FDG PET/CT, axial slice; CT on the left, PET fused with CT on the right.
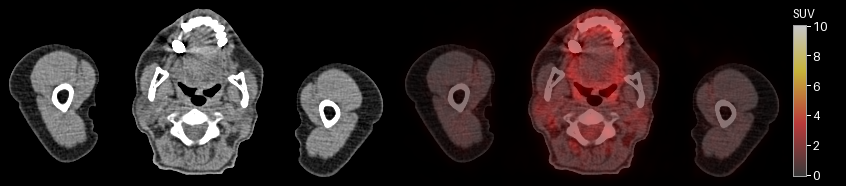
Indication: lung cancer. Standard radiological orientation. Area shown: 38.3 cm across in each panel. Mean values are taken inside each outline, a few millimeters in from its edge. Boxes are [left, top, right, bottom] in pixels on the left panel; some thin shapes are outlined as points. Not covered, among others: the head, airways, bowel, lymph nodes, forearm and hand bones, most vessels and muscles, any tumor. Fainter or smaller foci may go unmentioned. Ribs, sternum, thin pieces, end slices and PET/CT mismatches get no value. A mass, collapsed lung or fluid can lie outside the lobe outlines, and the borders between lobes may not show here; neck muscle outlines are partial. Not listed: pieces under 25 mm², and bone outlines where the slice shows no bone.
Level of the upper cervical spine.
[{"structure": "left humerus", "location": "[319, 99, 339, 127]", "uptake": "SUVmean about 0.6"}, {"structure": "right humerus", "location": "[52, 83, 73, 111]", "uptake": "SUVmean about 0.6"}, {"structure": "cervical vertebra", "location": "[168, 110, 221, 144]", "uptake": "SUVmean about 2.2"}]
Focal uptake at the level of the upper neck, over 4 cm in front of the spine, at [187, 24, 224, 40]: peak SUV 4.1 in this picture. There is a focus of increased uptake at the level of the upper neck, left of the midline, in front of the spine (peak SUV 3.8 in this picture), at [193, 50, 227, 101]. Focal uptake at the level of the upper neck, right of the midline, in front of the spine, at [172, 49, 186, 99]: peak SUV 3.7 in this picture.